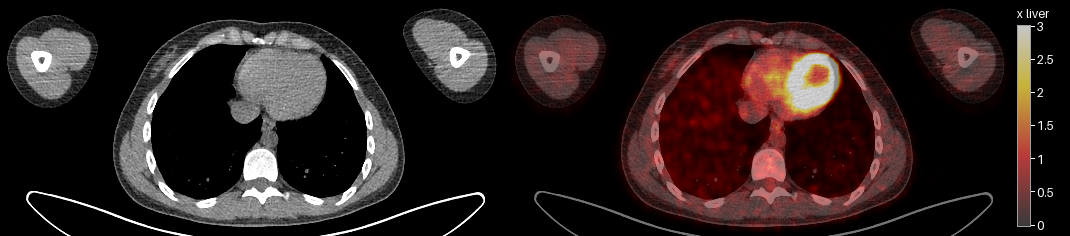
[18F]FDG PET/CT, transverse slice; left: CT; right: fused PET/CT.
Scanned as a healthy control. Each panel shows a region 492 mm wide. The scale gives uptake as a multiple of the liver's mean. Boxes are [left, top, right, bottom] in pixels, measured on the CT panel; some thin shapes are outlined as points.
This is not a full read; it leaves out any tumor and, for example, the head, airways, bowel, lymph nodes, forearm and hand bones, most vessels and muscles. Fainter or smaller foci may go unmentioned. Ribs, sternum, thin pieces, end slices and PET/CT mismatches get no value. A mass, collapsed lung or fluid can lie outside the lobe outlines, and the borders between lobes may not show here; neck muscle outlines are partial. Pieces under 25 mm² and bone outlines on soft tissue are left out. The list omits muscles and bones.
Thoracic level.
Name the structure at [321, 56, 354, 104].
Upper lobe of the left lung.
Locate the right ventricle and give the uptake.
At [240, 49, 303, 97]; about 1.2 x liver.
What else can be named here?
IVC: [232, 103, 258, 122]; about 0.7 x liver
Left ventricle: [278, 61, 320, 109]; about 3.0 x liver
Aorta: [261, 131, 278, 147]; about 0.7 x liver
Lower lobe of the left lung: [278, 94, 366, 197]; about 0.3 x liver
Heart muscle: outline 304,55 314,56 327,72 322,99 299,119 278,119 269,111 266,96 281,72; peak above the display maximum of 3 x liver
Lower lobe of the right lung: [152, 82, 261, 199]; about 0.5 x liver
Middle lobe of the right lung: [170, 45, 244, 84]; about 0.4 x liver